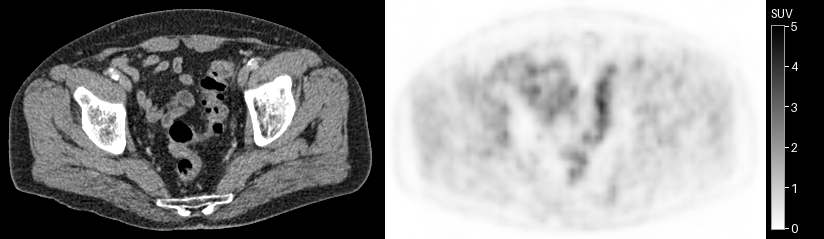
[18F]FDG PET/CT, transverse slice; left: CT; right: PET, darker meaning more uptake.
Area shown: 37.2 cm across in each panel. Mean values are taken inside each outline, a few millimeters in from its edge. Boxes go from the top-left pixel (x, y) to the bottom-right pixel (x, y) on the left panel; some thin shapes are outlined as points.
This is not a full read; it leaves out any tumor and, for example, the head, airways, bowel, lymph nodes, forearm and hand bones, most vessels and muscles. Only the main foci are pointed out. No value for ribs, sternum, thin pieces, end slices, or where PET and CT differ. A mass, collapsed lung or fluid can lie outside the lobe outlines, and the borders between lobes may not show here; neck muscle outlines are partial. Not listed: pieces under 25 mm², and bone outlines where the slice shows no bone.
The slice passes through the pelvis.
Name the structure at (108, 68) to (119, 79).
Right external iliac or femoral artery.
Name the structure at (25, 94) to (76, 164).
Right gluteus medius, SUVmean 1.0.
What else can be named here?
Left gluteus minimus: (282, 79) to (318, 139); SUVmean 0.9
Left iliopsoas: (251, 53) to (311, 84); SUVmean 0.8
Left gluteus medius: (276, 82) to (344, 159); SUVmean 0.8
Sacrum: (157, 194) to (231, 215); SUVmean 0.5
Right gluteus minimus: outline (55, 93) (64, 94) (71, 119) (97, 150) (80, 146) (57, 126) (52, 116); SUVmean 0.8
Left external iliac or femoral vein: (237, 65) to (248, 84)
Right external iliac vein: (120, 76) to (131, 90)
Right gluteus maximus: outline (38, 156) (55, 165) (87, 171) (138, 188) (151, 200) (156, 213) (143, 216) (107, 199) (43, 183) (34, 172); SUVmean 0.6
Left gluteus maximus: outline (342, 148) (347, 169) (341, 178) (286, 190) (244, 212) (232, 206) (237, 197) (272, 168) (299, 164); SUVmean 0.5
Left ilium and acetabulum: (245, 76) to (295, 146); SUVmean 0.9
Left external iliac or femoral artery: (248, 59) to (258, 69)
Right iliopsoas: (65, 70) to (122, 102); SUVmean 1.1
Right ilium: (74, 87) to (125, 153); SUVmean 1.3